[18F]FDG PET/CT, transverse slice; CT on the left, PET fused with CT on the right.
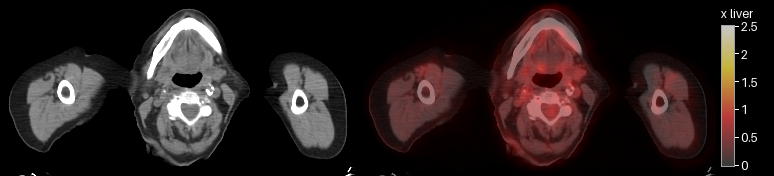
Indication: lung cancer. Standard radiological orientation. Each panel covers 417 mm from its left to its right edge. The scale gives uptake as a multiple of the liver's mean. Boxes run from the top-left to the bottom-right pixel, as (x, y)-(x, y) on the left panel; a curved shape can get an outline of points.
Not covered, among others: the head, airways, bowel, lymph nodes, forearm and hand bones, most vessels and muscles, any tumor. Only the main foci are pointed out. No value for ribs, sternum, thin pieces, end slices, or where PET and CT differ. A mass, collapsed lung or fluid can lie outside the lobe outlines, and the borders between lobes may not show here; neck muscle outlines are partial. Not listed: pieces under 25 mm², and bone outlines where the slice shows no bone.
Level of the middle cervical spine.
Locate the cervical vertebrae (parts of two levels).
Outline (188, 91) (194, 92) (199, 97) (206, 95) (210, 102) (206, 102) (203, 98) (198, 99) (199, 104) (181, 102) (179, 109) (184, 119) (179, 116) (172, 118) (167, 106) (173, 94) (178, 96) and (185, 106)-(209, 123).
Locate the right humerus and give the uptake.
At (58, 80)-(74, 103); about 0.3 x liver.
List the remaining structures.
Left humerus: (291, 89)-(306, 113); about 0.4 x liver